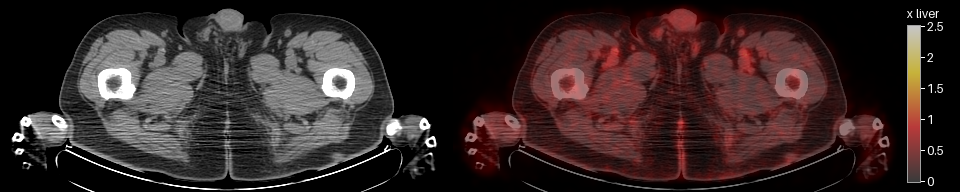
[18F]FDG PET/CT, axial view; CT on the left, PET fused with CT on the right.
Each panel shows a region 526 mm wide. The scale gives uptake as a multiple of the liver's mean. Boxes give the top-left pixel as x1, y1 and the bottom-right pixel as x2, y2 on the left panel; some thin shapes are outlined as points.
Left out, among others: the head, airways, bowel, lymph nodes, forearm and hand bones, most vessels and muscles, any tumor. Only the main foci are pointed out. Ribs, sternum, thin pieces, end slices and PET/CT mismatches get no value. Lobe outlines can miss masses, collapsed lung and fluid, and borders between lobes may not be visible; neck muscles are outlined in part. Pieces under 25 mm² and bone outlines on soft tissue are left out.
Level of the upper thighs, below the pelvic bones.
Left gluteus maximus, x1=281 y1=110 x2=348 y2=158, mean uptake 0.3 times the liver's. Right gluteus maximus x1=104 y1=114 x2=184 y2=158: mean uptake 0.3 times the liver's. Left femur, x1=321 y1=68 x2=354 y2=99, mean uptake 0.4 times the liver's. Right femur x1=98 y1=68 x2=134 y2=99: mean uptake 0.5 times the liver's.